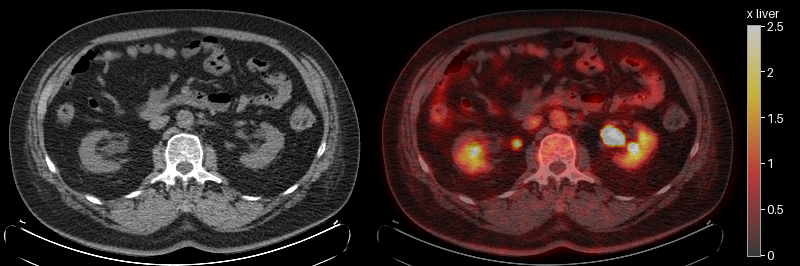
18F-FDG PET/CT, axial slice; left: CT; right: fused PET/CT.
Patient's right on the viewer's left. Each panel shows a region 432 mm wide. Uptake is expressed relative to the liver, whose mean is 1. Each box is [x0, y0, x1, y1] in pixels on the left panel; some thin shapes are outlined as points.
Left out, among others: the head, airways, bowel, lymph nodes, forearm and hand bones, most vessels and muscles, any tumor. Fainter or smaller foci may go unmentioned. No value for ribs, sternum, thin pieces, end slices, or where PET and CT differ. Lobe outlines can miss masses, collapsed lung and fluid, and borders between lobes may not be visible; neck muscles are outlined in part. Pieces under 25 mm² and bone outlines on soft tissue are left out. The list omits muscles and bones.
Abdominal level.
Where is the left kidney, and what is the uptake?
At [240, 122, 284, 168]; mean uptake 1.5 times the liver's.
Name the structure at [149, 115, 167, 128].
Inferior vena cava.
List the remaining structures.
Right kidney: [79, 129, 119, 172] and [103, 141, 126, 153]; mean uptake 1.1 times the liver's
Aorta: [176, 110, 193, 127]; mean uptake 1.0 times the liver's
Increased uptake in or close to the left kidney lies at [255, 143, 265, 154]; peak above 2.5 times the liver's mean, the top of the scale. Increased uptake in or close to the right kidney lies at [96, 146, 105, 157]; peak above 2.5 times the liver's mean, the top of the scale.
Further areas of uptake in the abdomen or pelvis: [228, 126, 251, 145] and [142, 141, 146, 146]; highest among them: peak above 2.5 times the liver's mean, the top of the scale.